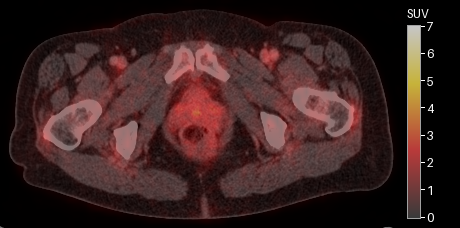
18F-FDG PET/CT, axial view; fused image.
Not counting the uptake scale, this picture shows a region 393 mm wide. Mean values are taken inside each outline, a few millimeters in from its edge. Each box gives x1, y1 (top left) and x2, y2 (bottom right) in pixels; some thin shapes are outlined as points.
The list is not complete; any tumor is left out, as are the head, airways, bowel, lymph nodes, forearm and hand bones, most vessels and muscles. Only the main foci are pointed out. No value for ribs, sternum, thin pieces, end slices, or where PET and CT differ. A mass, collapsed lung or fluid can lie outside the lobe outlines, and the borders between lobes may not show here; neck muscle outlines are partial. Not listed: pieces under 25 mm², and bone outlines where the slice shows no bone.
Pelvis.
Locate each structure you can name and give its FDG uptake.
[{"structure": "left femoral artery", "location": "x1=270 y1=50 x2=277 y2=58"}, {"structure": "right femoral artery", "location": "x1=110 y1=56 x2=117 y2=64"}, {"structure": "left femoral vein", "location": "x1=261 y1=51 x2=269 y2=60"}, {"structure": "left gluteus maximus", "location": "x1=222 y1=134 x2=357 y2=197", "uptake": "SUVmean 0.6"}, {"structure": "right gluteus maximus", "location": "x1=52 y1=153 x2=183 y2=198", "uptake": "SUVmean 0.6"}, {"structure": "left iliopsoas", "location": "x1=279 y1=54 x2=317 y2=83", "uptake": "SUVmean 0.7"}, {"structure": "right iliopsoas", "location": "x1=79 y1=67 x2=106 y2=93", "uptake": "SUVmean 0.6"}, {"structure": "left pubic bone", "location": "x1=196 y1=45 x2=228 y2=81", "uptake": "SUVmean 1.2"}, {"structure": "left ischium", "location": "x1=261 y1=113 x2=286 y2=149", "uptake": "SUVmean 0.9"}, {"structure": "right pubic bone", "location": "x1=164 y1=45 x2=194 y2=83", "uptake": "SUVmean 1.3"}, {"structure": "right ischium", "location": "x1=115 y1=121 x2=137 y2=158", "uptake": "SUVmean 0.9"}, {"structure": "left femur", "location": "x1=292 y1=87 x2=353 y2=136", "uptake": "SUVmean 0.9"}, {"structure": "right femur", "location": "x1=43 y1=99 x2=101 y2=149", "uptake": "SUVmean 0.8"}]